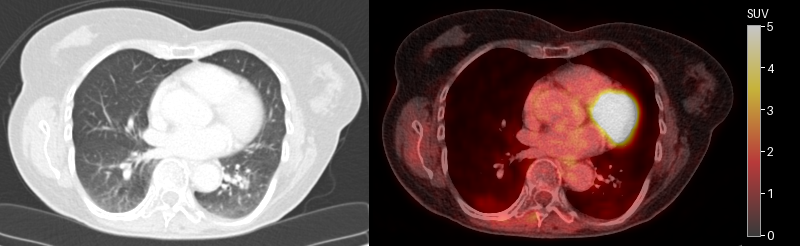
[18F]FDG PET/CT, transverse slice (lung window); left: CT; right: fused PET/CT.
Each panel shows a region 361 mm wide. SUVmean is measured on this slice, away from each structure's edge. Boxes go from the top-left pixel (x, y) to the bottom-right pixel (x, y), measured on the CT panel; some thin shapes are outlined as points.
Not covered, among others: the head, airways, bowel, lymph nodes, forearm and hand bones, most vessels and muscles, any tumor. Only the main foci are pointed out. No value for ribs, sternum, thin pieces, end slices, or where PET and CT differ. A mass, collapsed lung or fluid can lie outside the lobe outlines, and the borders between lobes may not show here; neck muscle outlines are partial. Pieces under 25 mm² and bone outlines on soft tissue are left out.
Chest.
Structures:
- Lower lobe of the left lung: (195, 154) to (277, 218); mean SUV 0.9
- Lower lobe of the right lung: (74, 144) to (147, 209); mean SUV 0.7
- Middle lobe of the right lung: (71, 74) to (160, 147); mean SUV 0.5
- Upper lobe of the left lung: outline (222, 50) (244, 50) (254, 54) (274, 71) (280, 82) (286, 132) (277, 166) (233, 153) (250, 153) (261, 145) (269, 125) (270, 108) (264, 94) (244, 78) (217, 64) (199, 60); mean SUV 0.5
- Upper lobe of the right lung: (79, 48) to (190, 86); mean SUV 0.4
- Heart muscle: (216, 90) to (260, 138); above the display maximum of SUV 5
- Left atrium: (164, 124) to (230, 158); mean SUV 1.9
- Right atrium: (150, 84) to (167, 113)
- Right ventricle: (187, 67) to (238, 103); mean SUV 1.6
- Aorta: (161, 88) to (210, 123) and (193, 164) to (220, 190); mean SUV 1.9
- Left paraspinal muscles: (171, 216) to (203, 232); mean SUV 1.3
- Right paraspinal muscles: (139, 214) to (163, 229); mean SUV 1.9
- Right scapula: (39, 121) to (59, 177)
- Sternum: (168, 46) to (198, 57)
- Vertebrae (parts of two levels): (142, 159) to (200, 221) and (162, 211) to (174, 226); mean SUV 1.3
- Right ribs: (84, 51) to (110, 75) and (67, 87) to (75, 101) and (65, 108) to (70, 120) and (64, 125) to (70, 140) and (68, 148) to (73, 173) and outline (151, 187) (154, 189) (151, 202) (140, 215) (130, 220) (101, 217) (85, 201) (86, 199) (107, 213) (126, 213) (144, 200)
- Left ribs: (272, 67) to (284, 83) and (282, 94) to (289, 109) and (285, 119) to (292, 133) and (282, 142) to (287, 161) and outline (273, 179) (275, 184) (271, 197) (255, 217) (246, 223) (225, 224) (243, 221) (252, 214) (261, 204) and (187, 193) to (204, 217)